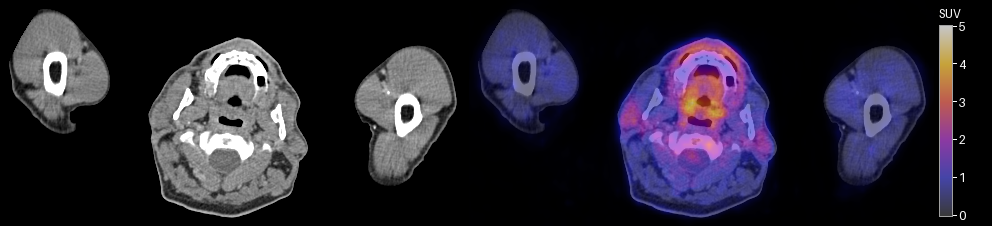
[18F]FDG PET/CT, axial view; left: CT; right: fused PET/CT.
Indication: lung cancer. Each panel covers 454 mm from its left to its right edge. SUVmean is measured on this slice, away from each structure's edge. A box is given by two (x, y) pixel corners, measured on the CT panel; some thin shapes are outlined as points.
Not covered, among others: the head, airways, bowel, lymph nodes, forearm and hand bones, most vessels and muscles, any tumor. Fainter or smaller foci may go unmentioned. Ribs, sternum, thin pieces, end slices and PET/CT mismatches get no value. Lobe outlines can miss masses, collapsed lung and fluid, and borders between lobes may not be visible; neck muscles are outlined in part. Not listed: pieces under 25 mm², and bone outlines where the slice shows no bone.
Level of the upper cervical spine.
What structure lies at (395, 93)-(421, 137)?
Left humerus, SUVmean about 0.4.
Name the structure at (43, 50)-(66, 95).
Right humerus, SUVmean about 0.4.
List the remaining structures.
Cervical vertebrae (parts of two levels): (180, 132)-(193, 143) and (200, 132)-(208, 148) and (208, 134)-(250, 159) and (263, 144)-(270, 151)
Focal uptake at the level of the upper neck, near the midline, in front of the spine, at (214, 89)-(234, 114): peak SUV 4.4 in this picture. There is a focus of increased uptake at the level of the upper neck, left of the midline, in front of the spine (peak SUV 3.9 in this picture), at (236, 98)-(253, 118).